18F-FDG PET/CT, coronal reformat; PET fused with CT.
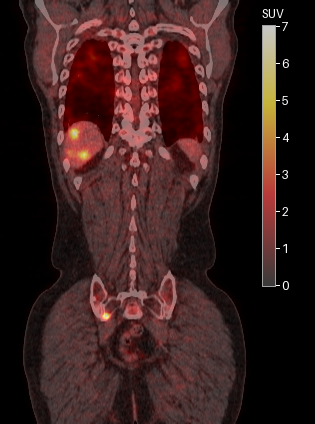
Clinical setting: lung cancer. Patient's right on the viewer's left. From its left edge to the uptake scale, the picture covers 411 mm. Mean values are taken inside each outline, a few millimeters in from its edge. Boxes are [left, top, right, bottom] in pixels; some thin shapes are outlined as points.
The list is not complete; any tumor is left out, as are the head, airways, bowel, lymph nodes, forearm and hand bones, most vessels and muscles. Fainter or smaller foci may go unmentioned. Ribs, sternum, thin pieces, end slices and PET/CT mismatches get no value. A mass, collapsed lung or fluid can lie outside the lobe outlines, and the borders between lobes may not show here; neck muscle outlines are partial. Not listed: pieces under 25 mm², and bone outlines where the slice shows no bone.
The plane lies in the back part of the trunk.
Anatomy and uptake:
- Liver: [64, 122, 102, 168]; mean SUV 1.8
- Lower lobe of the left lung: [158, 43, 202, 143]; mean SUV 1.2
- Lower lobe of the right lung: [63, 43, 113, 140]; mean SUV 1.2
- Upper lobe of the right lung: [81, 39, 100, 46]
- Spleen: [178, 139, 200, 162]; mean SUV 1.7
- Left paraspinal muscles: [137, 156, 179, 290] and [136, 0, 155, 29]; mean SUV 0.7
- Right paraspinal muscles: [85, 156, 130, 292] and [107, 0, 129, 29]; mean SUV 0.7
- Left gluteus maximus: [147, 281, 227, 423]; mean SUV 0.5
- Right gluteus maximus: [43, 280, 117, 423]; mean SUV 0.5
- Left iliac bone: [159, 272, 175, 318]; mean SUV 1.3
- Right iliac bone: [90, 274, 105, 316]; mean SUV 1.3
- Sacrum: [101, 283, 161, 320]; mean SUV 1.1 outside the focus
- Left scapula: outline 219,0 227,1 216,18 214,18 208,26 207,40 210,53 211,68 207,76 206,66 209,63 209,53 206,48 205,30 202,27 197,27 190,22 190,17 192,17 194,23 208,23 211,20 212,15 214,14 and [184, 26, 189, 31]; mean SUV 0.5
- Right scapula: outline 35,0 42,0 48,18 52,23 72,23 73,19 77,21 67,27 60,27 58,30 58,38 53,54 53,67 57,77 54,83 52,82 51,60 56,32 37,7; mean SUV 0.4
- Vertebrae (parts of 17 levels): [128, 0, 133, 3] and [130, 8, 133, 16] and [129, 21, 137, 29] and [113, 26, 155, 46] and [117, 43, 151, 57] and [121, 56, 130, 67] and [137, 56, 147, 67] and [139, 69, 147, 83] and [123, 71, 130, 83] and [124, 88, 131, 100] and [141, 88, 147, 100] and [121, 103, 131, 127] and [139, 103, 150, 127] and [118, 126, 154, 147] and [118, 148, 124, 153] and [146, 150, 151, 157] and [130, 152, 138, 166] and [121, 163, 125, 170] and [145, 165, 149, 172] and [132, 174, 136, 185] and [131, 195, 135, 209] and [129, 216, 135, 230] and [129, 236, 135, 250] and [130, 255, 135, 267] and [129, 270, 135, 279]; mean SUV 1.5
- Right ribs: outline 93,19 100,21 100,23 98,25 90,25 79,33 76,33 76,30 82,24 88,23 and [98, 30, 113, 35] and [66, 39, 77, 50] and [109, 41, 116, 50] and [63, 54, 72, 65] and [113, 56, 120, 65] and [60, 69, 67, 82] and [115, 69, 123, 82] and [59, 86, 65, 97] and [116, 86, 123, 97] and [115, 103, 121, 113] and [59, 105, 63, 117] and [112, 124, 119, 132] and [58, 131, 62, 143] and [105, 146, 113, 158] and [63, 159, 68, 172] and [74, 178, 80, 188]
- Left ribs: [156, 24, 194, 40] and [150, 39, 160, 48] and [189, 45, 199, 57] and [148, 54, 155, 63] and [195, 66, 202, 76] and [147, 69, 155, 80] and [198, 83, 205, 95] and [148, 86, 155, 97] and [203, 101, 207, 113] and [150, 105, 157, 113] and [152, 122, 160, 132] and [203, 128, 209, 142] and [159, 146, 168, 158] and [201, 156, 206, 168] and [190, 176, 197, 187]
A focus of increased uptake lies in the sacrum, at [103, 313, 108, 318]; SUV up to 6.7 here.
There is increased uptake at [70, 129, 77, 138] and [79, 152, 87, 158] (highest among them: SUV up to 6.6 here).